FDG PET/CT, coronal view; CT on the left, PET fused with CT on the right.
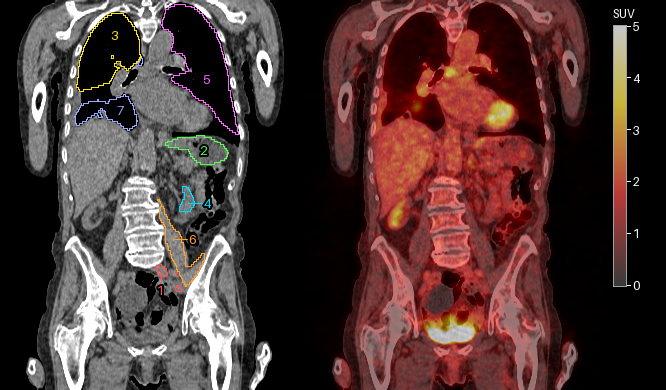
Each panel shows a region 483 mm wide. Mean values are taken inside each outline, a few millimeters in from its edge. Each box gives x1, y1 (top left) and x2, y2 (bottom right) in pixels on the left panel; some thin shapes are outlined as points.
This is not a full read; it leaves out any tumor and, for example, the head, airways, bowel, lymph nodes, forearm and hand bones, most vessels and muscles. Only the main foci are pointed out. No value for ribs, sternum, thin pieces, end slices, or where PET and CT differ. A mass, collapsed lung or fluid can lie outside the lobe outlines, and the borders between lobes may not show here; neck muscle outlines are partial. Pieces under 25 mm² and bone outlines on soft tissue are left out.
The plane lies in the middle of the trunk.
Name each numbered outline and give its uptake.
1: left iliac vein, SUVmean 1.7, similar to the liver
2: stomach, SUVmean 1.5, below the liver
3: right upper lobe, SUVmean 0.6, well below the liver
4: left kidney
5: left upper lobe, SUVmean 0.5, well below the liver
6: left iliopsoas, SUVmean 0.9
7: right lower lobe, SUVmean 0.9 outside the focus, below the liver
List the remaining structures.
Left adrenal gland: x1=162 y1=152 x2=169 y2=164
Right adrenal gland: x1=119 y1=152 x2=126 y2=170
Urinary bladder: x1=123 y1=330 x2=164 y2=342; peak above SUV 5, the top of the scale
Right kidney: x1=81 y1=197 x2=105 y2=230; SUVmean 2.6, above the liver
Liver: x1=67 y1=120 x2=128 y2=216; SUVmean 2.0
Left lower lobe: outline 215,118 229,131 238,135 237,143 226,140 218,134 175,134 174,136 172,134 173,131 180,131 181,133 202,131
Right middle lobe: x1=81 y1=84 x2=115 y2=104; SUVmean 1.1, below the liver
Pancreas: x1=176 y1=156 x2=197 y2=173; SUVmean 1.6, below the liver
Myocardium: x1=178 y1=99 x2=209 y2=130; SUVmean 3.1, above the liver
Left atrium: x1=134 y1=81 x2=183 y2=121; SUVmean 1.9, similar to the liver
Left ventricle: x1=180 y1=105 x2=195 y2=117
Aorta: x1=149 y1=30 x2=171 y2=68 and x1=137 y1=129 x2=155 y2=164; SUVmean 2.0, similar to the liver
Left iliac artery: x1=170 y1=270 x2=181 y2=288
Right iliac artery: x1=117 y1=272 x2=122 y2=278
Right iliac vein: x1=113 y1=272 x2=128 y2=293
Portal and splenic vein: x1=173 y1=161 x2=178 y2=168
Pulmonary artery: x1=168 y1=56 x2=183 y2=66; SUVmean 2.1, similar to the liver
Left deep back muscles: x1=151 y1=0 x2=160 y2=1
Right deep back muscles: x1=123 y1=0 x2=140 y2=5
Left gluteus medius: x1=217 y1=253 x2=236 y2=316; SUVmean 0.8
Right gluteus medius: x1=56 y1=251 x2=78 y2=323; SUVmean 0.8
Left gluteus minimus: outline 212,270 216,272 216,293 227,311 226,318 221,307 212,301 210,297 209,277; SUVmean 0.9
Right gluteus minimus: outline 81,274 84,274 86,279 85,297 75,309 73,316 66,323 62,323 62,319 76,301 80,290; SUVmean 0.9
Right iliopsoas: x1=90 y1=201 x2=123 y2=278; SUVmean 0.9
Left ilium and acetabulum: outline 215,234 220,234 230,249 230,254 223,252 218,257 209,272 207,293 216,306 213,310 198,310 190,320 189,318 186,321 186,333 184,335 182,333 182,315 184,314 186,292 190,283 198,275; SUVmean 1.1
Left pubic bone: x1=153 y1=345 x2=166 y2=355
Right ilium and acetabulum: outline 74,234 91,255 95,271 106,283 110,336 107,335 107,328 102,325 99,318 93,314 80,314 77,312 78,307 85,301 88,291 87,277 81,262 70,246 65,248 68,240; SUVmean 1.1
Right pubic bone: x1=127 y1=347 x2=141 y2=355
Sacrum: x1=127 y1=251 x2=163 y2=267; SUVmean 1.6
Left femur: x1=190 y1=307 x2=238 y2=389; SUVmean 0.8
Right femur: x1=54 y1=313 x2=104 y2=389; SUVmean 0.7
Left humerus: x1=256 y1=51 x2=270 y2=85; SUVmean 0.5
Right humerus: x1=32 y1=81 x2=45 y2=123; SUVmean 0.6
Left scapula: outline 206,0 222,0 229,11 243,11 245,18 242,23 229,21 219,6 212,5; SUVmean 0.8
Right scapula: outline 66,2 73,2 77,11 101,6 104,2 106,5 104,8 96,8 91,12 87,12 74,21 68,38 57,38 57,32 65,32 70,25 71,17 67,10; SUVmean 0.8
Vertebrae (parts of 7 levels): x1=142 y1=0 x2=150 y2=5 and x1=149 y1=0 x2=164 y2=14 and x1=126 y1=4 x2=143 y2=16 and x1=138 y1=17 x2=157 y2=23 and x1=139 y1=24 x2=156 y2=40 and x1=129 y1=176 x2=148 y2=183 and x1=121 y1=187 x2=155 y2=207 and x1=123 y1=210 x2=156 y2=231 and x1=126 y1=232 x2=161 y2=252; SUVmean 1.6
Right ribs: outline 119,6 125,6 127,10 123,10 122,12 117,12 116,10 115,12 109,12 105,16 102,16 100,20 97,21 88,31 88,28 92,25 92,22 99,15 106,13 113,7 and x1=135 y1=21 x2=137 y2=25 and x1=76 y1=43 x2=80 y2=55 and x1=71 y1=66 x2=75 y2=78 and x1=68 y1=86 x2=72 y2=96 and x1=65 y1=103 x2=69 y2=113 and x1=65 y1=122 x2=68 y2=134 and x1=62 y1=148 x2=65 y2=160 and x1=63 y1=171 x2=66 y2=181
Left ribs: x1=164 y1=0 x2=177 y2=6 and x1=192 y1=4 x2=209 y2=18 and x1=217 y1=30 x2=223 y2=40 and x1=225 y1=54 x2=230 y2=65 and x1=231 y1=77 x2=234 y2=87 and x1=234 y1=101 x2=239 y2=111 and x1=238 y1=124 x2=242 y2=138 and x1=238 y1=157 x2=241 y2=173 and x1=229 y1=180 x2=233 y2=186
Increased uptake in or close to the urinary bladder lies at x1=121 y1=322 x2=167 y2=342; peak above SUV 5, the top of the scale.
A focus of increased uptake lies in the chest, near the midline, at x1=139 y1=67 x2=150 y2=76; peak SUV 3.9 in this picture. There is a focus of increased uptake in the chest, right of the midline, next to the right middle lobe (peak SUV 3.1 in this picture), at x1=112 y1=88 x2=117 y2=93. Focal uptake in the right lower lobe, at x1=109 y1=105 x2=112 y2=108: peak SUV 3.0 in this picture.